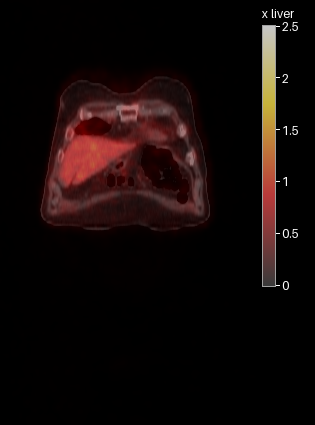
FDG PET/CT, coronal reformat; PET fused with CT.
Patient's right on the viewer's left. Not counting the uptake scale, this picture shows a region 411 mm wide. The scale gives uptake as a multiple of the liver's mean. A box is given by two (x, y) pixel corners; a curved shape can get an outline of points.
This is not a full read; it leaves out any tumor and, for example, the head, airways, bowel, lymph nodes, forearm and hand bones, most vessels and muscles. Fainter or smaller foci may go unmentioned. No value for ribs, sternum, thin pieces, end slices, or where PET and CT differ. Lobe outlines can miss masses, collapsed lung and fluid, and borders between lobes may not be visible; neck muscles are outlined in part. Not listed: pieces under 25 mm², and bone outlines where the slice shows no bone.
The plane lies in the front part of the trunk.
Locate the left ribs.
At (182, 125)-(185, 133) and (191, 153)-(194, 158).
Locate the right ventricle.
At (149, 131)-(162, 140).
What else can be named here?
Right ribs: (65, 128)-(73, 136) and (58, 150)-(63, 161)
Sternum: (119, 103)-(137, 121)
Liver: (59, 137)-(133, 186); mean uptake on this slice 0.9 times the whole liver's mean
Stomach with its contents: (112, 156)-(127, 171)
Middle lobe of the right lung: (75, 119)-(108, 133)